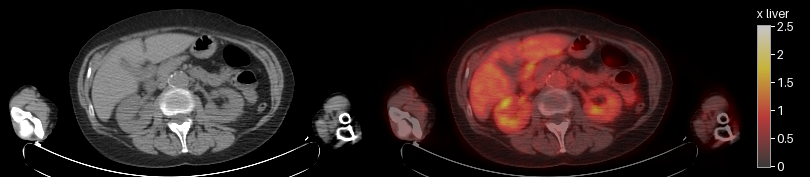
18F-FDG PET/CT, transverse slice; left: CT; right: fused PET/CT.
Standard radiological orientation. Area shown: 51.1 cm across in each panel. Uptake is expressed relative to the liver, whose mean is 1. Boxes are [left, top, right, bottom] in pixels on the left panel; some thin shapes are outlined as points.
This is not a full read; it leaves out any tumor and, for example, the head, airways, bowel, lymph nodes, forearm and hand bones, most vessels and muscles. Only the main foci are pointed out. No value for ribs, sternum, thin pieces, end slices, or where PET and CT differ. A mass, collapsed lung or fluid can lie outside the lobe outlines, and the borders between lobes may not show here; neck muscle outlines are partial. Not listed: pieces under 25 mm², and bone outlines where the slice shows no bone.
Abdominal level.
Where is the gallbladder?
At [121, 59, 140, 75].
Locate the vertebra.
At [162, 106, 183, 115] and [170, 122, 189, 152].
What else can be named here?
Aorta: [170, 71, 188, 86]; mean uptake 0.7 times the liver's
Right deep back muscles: [135, 132, 179, 153]; mean uptake 0.3 times the liver's
Right humerus: [11, 107, 42, 137]; mean uptake 0.1 times the liver's
Left psoas: [196, 101, 206, 118]
Stomach: [190, 35, 216, 58]; mean uptake 0.5 times the liver's
Liver: outline 161,33 185,33 197,37 187,48 174,56 158,62 146,60 138,68 122,58 120,64 123,68 138,78 137,90 123,97 113,107 106,121 101,120 93,106 91,89 94,76 105,55 126,41 138,38 144,42 146,38; mean uptake on this slice 1.0 times the whole liver's mean
Pancreas: outline 182,57 187,58 181,60 166,75 160,77 157,75 156,71 160,65; mean uptake 0.6 times the liver's
Left deep back muscles: [188, 126, 230, 153]; mean uptake 0.3 times the liver's
Right kidney: [116, 95, 152, 132]; mean uptake 1.2 times the liver's
Inferior vena cava: [158, 81, 165, 87]
Left kidney: [205, 88, 244, 121]; mean uptake 1.0 times the liver's
Right rib: [89, 104, 92, 114]
Right psoas: [153, 104, 161, 123]